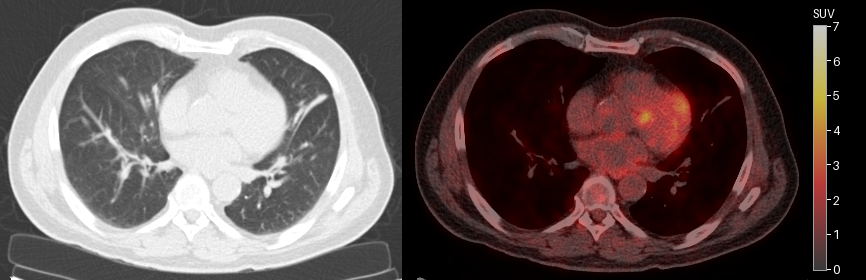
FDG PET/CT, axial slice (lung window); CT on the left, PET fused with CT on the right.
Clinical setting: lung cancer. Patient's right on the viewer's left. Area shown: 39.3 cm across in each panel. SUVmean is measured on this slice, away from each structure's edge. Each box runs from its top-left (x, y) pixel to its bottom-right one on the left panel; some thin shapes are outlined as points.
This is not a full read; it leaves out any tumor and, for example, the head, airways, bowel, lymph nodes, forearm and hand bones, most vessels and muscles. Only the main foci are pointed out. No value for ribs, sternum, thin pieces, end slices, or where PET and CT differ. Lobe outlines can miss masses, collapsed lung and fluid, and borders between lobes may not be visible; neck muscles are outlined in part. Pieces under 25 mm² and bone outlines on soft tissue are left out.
Chest.
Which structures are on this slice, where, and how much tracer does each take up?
Left lower lobe (224, 98) to (339, 235): SUVmean 0.5. The right lower lobe is at (59, 81) to (182, 228), SUVmean 0.5. Right middle lobe (72, 41) to (195, 143): SUVmean 0.4. The left upper lobe is at outline (264, 48) (285, 50) (319, 70) (328, 81) (333, 98) (324, 98) (316, 104) (314, 112) (295, 128) (288, 143) (272, 155) (266, 153) (278, 144) (287, 126) (286, 101) (251, 64) (239, 60), SUVmean 0.5. Myocardium, (229, 90) to (286, 151), SUVmean 2.6. The left atrium is at (176, 133) to (242, 167), SUVmean 1.3. Right atrium (159, 85) to (188, 132): SUVmean 1.2. The left ventricle is at (250, 108) to (269, 131) and (226, 116) to (232, 127). Right ventricle, (203, 68) to (257, 107), SUVmean 1.2. Aorta (189, 99) to (222, 134) and (212, 173) to (240, 201): SUVmean 1.3. Left deep back muscles, (195, 230) to (235, 255), SUVmean 0.9. The right deep back muscles are at (144, 227) to (185, 251), SUVmean 0.8. Left scapula: (333, 188) to (353, 210). Vertebrae (parts of two levels) at (204, 195) to (208, 203) and (173, 215) to (185, 223) and (196, 215) to (208, 223) and (173, 221) to (206, 238). Right ribs: (72, 40) to (105, 66) and (50, 110) to (58, 151) and outline (62, 184) (83, 205) (83, 208) (88, 210) (94, 218) (92, 224) (100, 232) (90, 228) (73, 211) (64, 194) and outline (171, 199) (175, 205) (175, 214) (164, 224) (147, 232) (141, 231) (168, 211). Left ribs: outline (306, 52) (319, 59) (328, 68) (337, 85) (337, 91) (329, 79) (314, 64) (304, 60) and (327, 153) to (345, 195) and (207, 206) to (238, 236) and outline (307, 222) (311, 222) (311, 224) (299, 237) (283, 246) (267, 248) (275, 244) (279, 240) (279, 236) (287, 230).